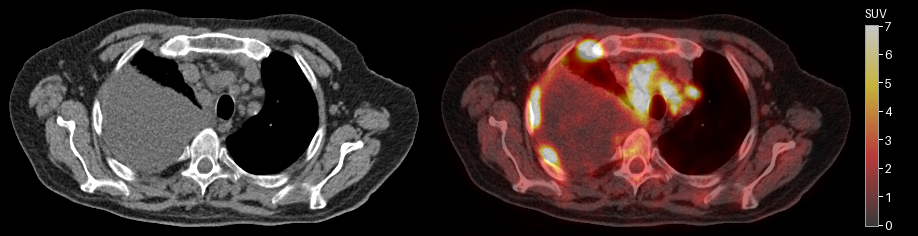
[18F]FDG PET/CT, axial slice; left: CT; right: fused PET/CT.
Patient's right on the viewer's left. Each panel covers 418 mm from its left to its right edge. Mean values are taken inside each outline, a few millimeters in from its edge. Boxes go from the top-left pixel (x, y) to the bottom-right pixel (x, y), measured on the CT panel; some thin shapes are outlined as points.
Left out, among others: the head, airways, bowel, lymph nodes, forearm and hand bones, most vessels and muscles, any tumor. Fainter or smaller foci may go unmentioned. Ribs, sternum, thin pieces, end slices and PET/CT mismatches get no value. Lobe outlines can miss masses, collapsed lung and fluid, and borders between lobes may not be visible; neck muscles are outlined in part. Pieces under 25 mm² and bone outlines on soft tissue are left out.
Chest.
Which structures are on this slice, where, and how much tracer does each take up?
Structures:
- Upper lobe of the left lung: (226, 54) to (316, 173); mean SUV 0.4
- Left paraspinal muscles: (209, 179) to (239, 200); mean SUV 1.0
- Right paraspinal muscles: (168, 178) to (199, 198); mean SUV 1.0
- Left scapula: outline (357, 141) (362, 145) (344, 156) (339, 170) (321, 187) (320, 195) (325, 203) (322, 207) (312, 207) (309, 192) (301, 192) (304, 191) (301, 187) (290, 190) (275, 203) (272, 201) (273, 196) (289, 184) (306, 180) (313, 187) (322, 181) (337, 166) (342, 144); mean SUV 1.3
- Right scapula: outline (59, 117) (74, 121) (72, 142) (88, 172) (97, 180) (103, 179) (103, 176) (113, 181) (121, 180) (129, 194) (102, 184) (91, 191) (81, 188) (87, 175) (82, 162) (70, 147) (70, 131) (57, 122) and (112, 161) to (135, 180)
- Sternum: (186, 33) to (246, 53)
- Vertebrae (parts of two levels): (201, 130) to (215, 137) and outline (200, 135) (217, 141) (218, 166) (229, 170) (237, 180) (213, 178) (203, 192) (194, 178) (181, 174) (189, 168) (190, 146); mean SUV 2.5 away from the focus
- Right ribs: (162, 39) to (173, 55) and (117, 42) to (142, 69) and (94, 102) to (100, 135) and (180, 149) to (188, 159) and (109, 159) to (133, 180)
- Left ribs: (258, 42) to (270, 58) and (295, 56) to (316, 89) and (306, 128) to (321, 160) and (220, 149) to (241, 171) and (248, 174) to (287, 186)
A focus of increased uptake lies in the chest, right of the midline, at (141, 39) to (172, 63); peak above the display maximum of SUV 7. An area of increased uptake lies in the chest, left of the midline, next to the upper lobe of the left lung, covering (185, 57) to (269, 130); peak above the display maximum of SUV 7. Focal uptake in the chest, right of the midline, next to a right rib and the right scapula, at (106, 144) to (129, 167): peak above the display maximum of SUV 7. There is a focus of increased uptake in the chest, right of the midline, next to a right rib (peak above the display maximum of SUV 7), at (96, 85) to (110, 132). Focal uptake in the spine, at (196, 148) to (203, 154): SUV up to 4.5 here. There is a focus of increased uptake in the chest, right of the midline, next to a right rib (SUV up to 4.2 here), at (126, 54) to (137, 66).